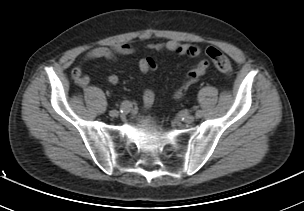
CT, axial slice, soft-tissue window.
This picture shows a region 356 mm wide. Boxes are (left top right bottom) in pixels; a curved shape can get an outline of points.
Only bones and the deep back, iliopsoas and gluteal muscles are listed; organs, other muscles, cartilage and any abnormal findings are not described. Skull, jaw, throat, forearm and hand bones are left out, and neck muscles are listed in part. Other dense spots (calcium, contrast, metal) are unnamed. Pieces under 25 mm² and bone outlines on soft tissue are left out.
Pelvic level.
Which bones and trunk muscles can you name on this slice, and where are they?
Left iliac bone: outline 253,70 256,73 251,82 248,109 221,133 205,162 195,172 188,174 191,145 199,133 198,128 203,122 220,118 229,111 246,77. Right iliac bone: outline 46,67 52,69 60,82 70,109 83,120 99,123 100,132 112,157 110,174 96,164 78,129 54,109. Sacrum at (100 125 198 182). Left paraspinal muscles: (156 177 174 185). The right paraspinal muscles are at (120 173 144 186). Left gluteus maximus at outline 260,139 265,142 265,151 255,162 206,181 191,182 195,176 220,160. Right gluteus maximus: (43 145 104 179). Left gluteus medius at outline 268,88 274,91 278,101 278,117 274,124 215,157 219,144 260,110. Right gluteus medius at outline 29,90 34,91 38,106 53,122 81,141 84,152 76,152 31,133 22,110 24,96. Left gluteus minimus: outline 256,78 262,78 266,83 258,108 238,127 228,131 230,125 249,108 252,83. Right gluteus minimus: outline 42,77 45,78 51,104 72,126 72,130 55,120 42,106 38,93 38,81. Left iliopsoas muscle at (197 67 248 119). Right iliopsoas muscle: (64 83 106 119).